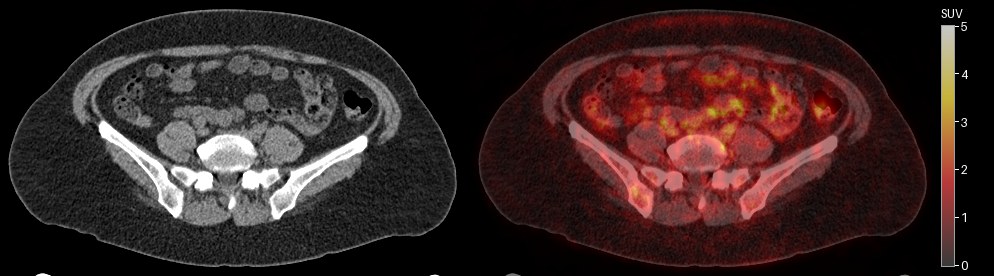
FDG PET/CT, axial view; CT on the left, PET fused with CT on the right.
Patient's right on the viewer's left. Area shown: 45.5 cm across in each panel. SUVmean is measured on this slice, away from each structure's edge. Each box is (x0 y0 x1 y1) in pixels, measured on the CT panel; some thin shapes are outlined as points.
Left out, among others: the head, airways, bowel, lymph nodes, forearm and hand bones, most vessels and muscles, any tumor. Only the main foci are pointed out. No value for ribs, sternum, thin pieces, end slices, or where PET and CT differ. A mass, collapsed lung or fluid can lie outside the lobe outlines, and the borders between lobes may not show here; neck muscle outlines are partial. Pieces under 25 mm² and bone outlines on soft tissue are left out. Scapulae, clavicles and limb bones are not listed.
Lower abdomen, at the iliac crests.
[{"structure": "left iliac artery", "location": "(253 123 265 135)"}, {"structure": "right iliac artery", "location": "(193 116 205 125)"}, {"structure": "left iliac vein", "location": "(236 128 258 141)"}, {"structure": "right iliac vein", "location": "(196 125 207 136)"}, {"structure": "left paraspinal muscles", "location": "(237 194 267 224)", "uptake": "mean SUV 0.9"}, {"structure": "right paraspinal muscles", "location": "(186 191 225 224)", "uptake": "mean SUV 0.9"}, {"structure": "left gluteus medius", "location": "outline 356,156 364,159 353,175 313,198 302,199 300,196 305,186 326,169", "uptake": "mean SUV 0.7"}, {"structure": "right gluteus medius", "location": "outline 103,142 118,146 135,160 156,190 149,193 132,178 106,153", "uptake": "mean SUV 0.8"}, {"structure": "left psoas muscle", "location": "(262 126 301 161)", "uptake": "mean SUV 1.3"}, {"structure": "right psoas muscle", "location": "(159 122 195 158)", "uptake": "mean SUV 1.0"}, {"structure": "left pelvic bone", "location": "outline 362,134 367,137 362,150 334,162 306,182 293,207 283,211 279,218 273,218 269,197 286,184 291,172 318,162", "uptake": "mean SUV 1.3"}, {"structure": "right pelvic bone", "location": "outline 100,120 162,166 168,181 182,192 181,211 176,218 160,204 159,191 148,172 127,151 102,136", "uptake": "mean SUV 1.6"}, {"structure": "sacrum", "location": "(209 162 279 187) and (171 166 212 185) and (229 196 235 207)", "uptake": "mean SUV 1.4"}, {"structure": "vertebra", "location": "(197 134 253 158) and (202 185 212 188)"}]